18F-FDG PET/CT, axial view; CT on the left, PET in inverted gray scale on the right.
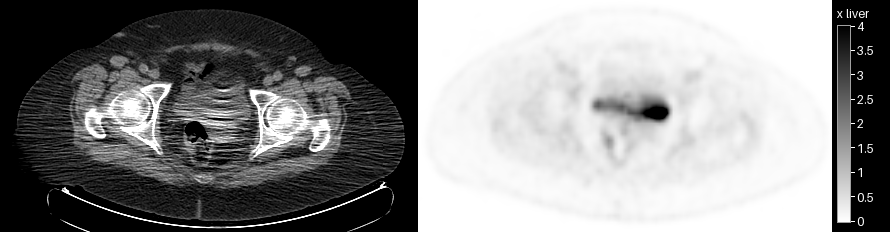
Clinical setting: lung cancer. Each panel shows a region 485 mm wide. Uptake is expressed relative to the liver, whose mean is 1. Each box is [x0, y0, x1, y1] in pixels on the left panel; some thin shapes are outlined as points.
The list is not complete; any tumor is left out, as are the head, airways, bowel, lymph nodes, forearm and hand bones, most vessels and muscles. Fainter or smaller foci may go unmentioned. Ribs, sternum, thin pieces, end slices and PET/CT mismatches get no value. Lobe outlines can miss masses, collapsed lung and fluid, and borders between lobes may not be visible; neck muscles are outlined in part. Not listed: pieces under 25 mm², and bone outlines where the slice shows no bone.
Pelvis.
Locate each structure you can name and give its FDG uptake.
Bladder [178, 87, 247, 113]: peak above the display maximum of 4 x liver. Left femoral artery: [273, 71, 282, 80]. Right femoral artery: [139, 64, 147, 73]. Left femoral vein: [263, 75, 273, 86]. Right femoral vein at [148, 69, 158, 78]. Left gluteus maximus [226, 154, 326, 186]: about 0.3 x liver. Right gluteus maximus outline 80,137 106,145 124,146 146,154 179,171 183,180 180,184 172,184 95,159 81,149 78,144: about 0.3 x liver. Right gluteus medius at [75, 90, 87, 117]. Left iliopsoas muscle [277, 79, 302, 95]: about 0.3 x liver. Right iliopsoas muscle, [119, 68, 140, 83], about 0.4 x liver. Left pelvic bone around the acetabulum [250, 90, 291, 157]: about 0.6 x liver. Right pelvic bone around the acetabulum outline 152,84 169,85 167,93 158,104 154,121 153,135 158,151 122,129 123,126 136,124 145,116 151,101 141,88: about 0.7 x liver. The coccyx or lowest sacrum is at [197, 175, 206, 181]. Left femur [267, 98, 329, 150]: about 0.2 x liver. Right femur, [85, 89, 149, 137], about 0.4 x liver.
On PET there is increased uptake at [176, 100, 251, 121], in or next to the bladder (peak above the display maximum of 4 x liver).